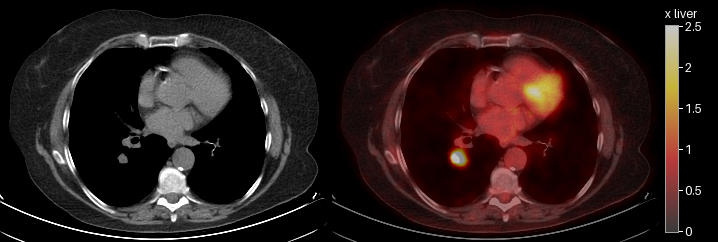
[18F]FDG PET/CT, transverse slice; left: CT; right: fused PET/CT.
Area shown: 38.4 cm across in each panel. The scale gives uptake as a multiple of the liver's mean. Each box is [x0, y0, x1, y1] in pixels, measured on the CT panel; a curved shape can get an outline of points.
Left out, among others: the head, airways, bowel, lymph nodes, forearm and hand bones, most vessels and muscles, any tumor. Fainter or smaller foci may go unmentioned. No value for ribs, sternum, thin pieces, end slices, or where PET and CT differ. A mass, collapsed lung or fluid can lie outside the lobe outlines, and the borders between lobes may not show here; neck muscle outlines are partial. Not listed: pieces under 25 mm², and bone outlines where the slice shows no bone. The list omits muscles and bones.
The slice passes through the chest.
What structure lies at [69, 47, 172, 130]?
Middle lobe of the right lung, about 0.2 x liver.
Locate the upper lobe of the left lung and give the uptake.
Outline 203,48 218,49 232,57 251,79 260,104 249,107 238,118 211,132 203,129 229,105 234,96 234,83 229,71 209,52 203,51; about 0.2 x liver.
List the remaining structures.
Aorta: [156, 79, 183, 105] and [173, 147, 195, 169]; about 0.8 x liver
Lower lobe of the left lung: [188, 107, 264, 202]; about 0.2 x liver
Heart muscle: [190, 75, 230, 116]; up to 2.5 x liver
Left atrium: [148, 107, 196, 137]; about 0.8 x liver
Right ventricle: [171, 57, 213, 86]; about 0.8 x liver
Lower lobe of the right lung: [70, 124, 172, 205] and [135, 122, 142, 127]; about 0.2 x liver
Right atrium: [136, 70, 156, 106]; about 0.7 x liver
Focal uptake in the right lung field, in or next to the lower lobe of the right lung, at [119, 149, 134, 165]: peak above the display maximum of 2.5 x liver.